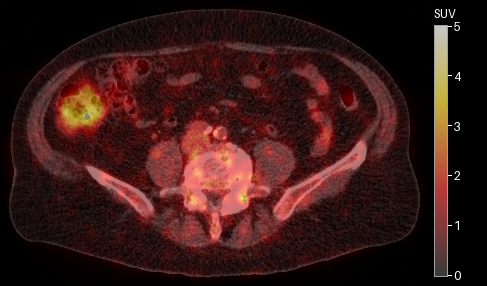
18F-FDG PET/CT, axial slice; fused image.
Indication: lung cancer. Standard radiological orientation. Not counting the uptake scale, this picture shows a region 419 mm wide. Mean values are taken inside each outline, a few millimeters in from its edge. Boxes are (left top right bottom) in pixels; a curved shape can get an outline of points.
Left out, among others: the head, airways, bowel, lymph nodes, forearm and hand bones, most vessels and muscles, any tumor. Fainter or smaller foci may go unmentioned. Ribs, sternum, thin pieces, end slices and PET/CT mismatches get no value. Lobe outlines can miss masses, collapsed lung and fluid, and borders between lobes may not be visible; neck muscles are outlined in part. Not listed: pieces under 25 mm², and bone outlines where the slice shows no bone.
Level of the iliac crests.
Left common iliac artery at (213 127 227 140). Right common iliac artery at (185 121 210 135). Left common iliac vein: (200 137 208 144). Right common iliac vein, (182 134 201 153), mean SUV 2.0. Left paraspinal muscles (225 211 272 247): mean SUV 0.8. Right paraspinal muscles (154 208 208 244): mean SUV 0.9. Left gluteus medius, (299 173 352 210), mean SUV 0.7. Right gluteus medius: (105 190 127 206). Left psoas muscle (254 141 293 181): mean SUV 0.9. Right psoas muscle (146 142 181 184): mean SUV 1.2. Left iliac bone outline 360,139 365,142 365,156 358,166 330,176 300,198 287,218 277,220 274,207 285,190 335,164: mean SUV 1.5. Right iliac bone, outline 85,165 98,168 141,191 152,204 152,213 145,217 137,212 124,196 99,183, mean SUV 1.4. The vertebrae (parts of two levels) are at (160 144 268 209) and (222 199 238 213) and (191 201 205 210) and (209 214 221 238), mean SUV 2.1.
There is increased uptake outside the named organs at (83 111 90 119) (SUV up to 4.7 here).